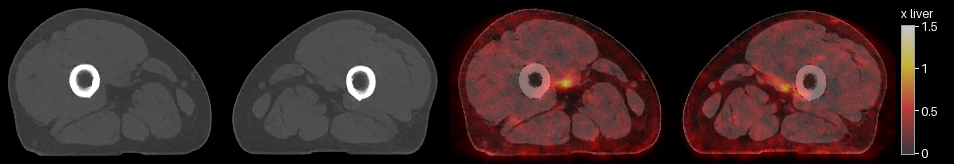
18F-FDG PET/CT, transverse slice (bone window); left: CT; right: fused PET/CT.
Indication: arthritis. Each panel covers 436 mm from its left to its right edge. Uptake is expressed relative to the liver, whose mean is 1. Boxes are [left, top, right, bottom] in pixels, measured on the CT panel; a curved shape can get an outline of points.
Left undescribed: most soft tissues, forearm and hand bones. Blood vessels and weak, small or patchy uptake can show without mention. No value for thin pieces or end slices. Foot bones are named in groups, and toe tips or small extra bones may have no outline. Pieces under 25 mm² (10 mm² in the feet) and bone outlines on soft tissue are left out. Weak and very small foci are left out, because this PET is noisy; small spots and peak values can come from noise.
The slice passes through the thighs.
| Structure | Location | Uptake |
|---|---|---|
| left femur | [346, 64, 376, 100] | mean uptake 0.2 times the liver's |
| right femur | [68, 61, 99, 97] | mean uptake 0.2 times the liver's |